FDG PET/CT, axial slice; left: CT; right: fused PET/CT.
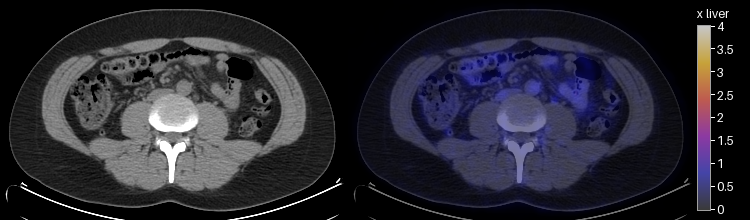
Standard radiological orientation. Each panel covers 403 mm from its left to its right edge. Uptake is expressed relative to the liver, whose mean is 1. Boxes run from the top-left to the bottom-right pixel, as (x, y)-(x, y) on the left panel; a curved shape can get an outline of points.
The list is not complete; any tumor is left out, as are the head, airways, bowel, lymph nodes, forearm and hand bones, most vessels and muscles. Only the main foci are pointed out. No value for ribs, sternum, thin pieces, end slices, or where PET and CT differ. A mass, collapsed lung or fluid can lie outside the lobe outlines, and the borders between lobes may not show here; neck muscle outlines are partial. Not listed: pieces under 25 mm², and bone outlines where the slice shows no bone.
Abdomen.
Aorta at (176, 79)-(191, 95). Left deep back muscles, (177, 148)-(234, 189), mean uptake 0.2 times the liver's. Right deep back muscles, (109, 149)-(166, 188), mean uptake 0.2 times the liver's. Left psoas, (198, 103)-(226, 139), mean uptake 0.2 times the liver's. Right psoas (122, 102)-(148, 138): mean uptake 0.3 times the liver's. The vertebra is at (149, 113)-(196, 131) and outline (161, 142) (166, 142) (171, 149) (179, 143) (184, 144) (184, 149) (179, 151) (175, 157) (172, 181) (169, 179) (168, 158) (161, 149).